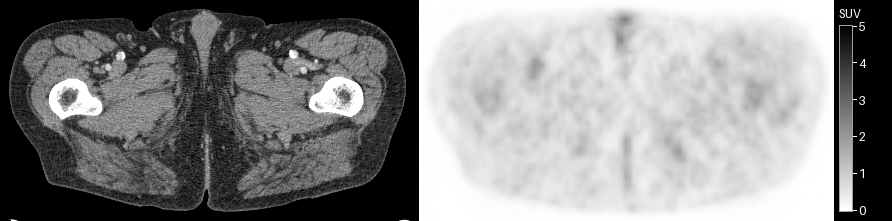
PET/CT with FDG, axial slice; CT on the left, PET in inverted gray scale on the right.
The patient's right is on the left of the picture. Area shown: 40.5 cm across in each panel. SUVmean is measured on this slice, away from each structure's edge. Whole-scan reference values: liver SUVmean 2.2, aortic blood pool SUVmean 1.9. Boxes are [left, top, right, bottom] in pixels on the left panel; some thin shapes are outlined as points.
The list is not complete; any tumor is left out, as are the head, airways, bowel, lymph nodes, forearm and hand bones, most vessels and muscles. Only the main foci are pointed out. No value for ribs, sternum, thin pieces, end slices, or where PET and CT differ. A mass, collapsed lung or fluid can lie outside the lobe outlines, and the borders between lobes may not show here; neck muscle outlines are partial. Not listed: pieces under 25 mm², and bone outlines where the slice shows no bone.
Level of the upper thighs, below the pelvic bones.
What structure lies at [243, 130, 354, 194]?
Left gluteus maximus, mean SUV 0.7.
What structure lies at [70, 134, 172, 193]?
Right gluteus maximus, mean SUV 0.7.
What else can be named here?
Right femur: [49, 78, 101, 118]; mean SUV 1.2
Left femur: [310, 76, 363, 116]; mean SUV 1.3